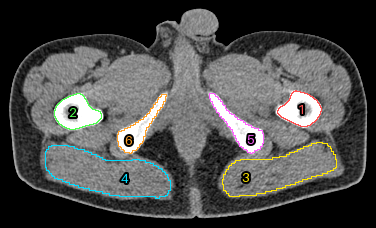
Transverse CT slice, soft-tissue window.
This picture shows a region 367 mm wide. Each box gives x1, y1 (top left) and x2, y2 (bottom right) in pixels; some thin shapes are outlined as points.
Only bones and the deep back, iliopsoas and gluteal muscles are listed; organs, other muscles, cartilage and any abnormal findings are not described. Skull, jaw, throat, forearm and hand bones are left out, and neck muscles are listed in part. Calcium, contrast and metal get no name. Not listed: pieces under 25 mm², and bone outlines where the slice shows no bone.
Pelvic level.
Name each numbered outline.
1: left femur
2: right femur
3: left gluteus maximus
4: right gluteus maximus
5: left inferior pubic (ischiopubic) ramus and ischium
6: right inferior pubic (ischiopubic) ramus and ischium